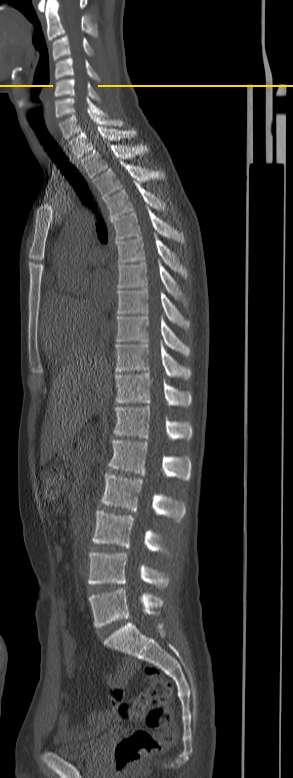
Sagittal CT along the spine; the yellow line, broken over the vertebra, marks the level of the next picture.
Level: C5.
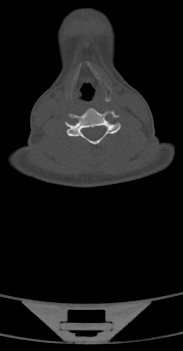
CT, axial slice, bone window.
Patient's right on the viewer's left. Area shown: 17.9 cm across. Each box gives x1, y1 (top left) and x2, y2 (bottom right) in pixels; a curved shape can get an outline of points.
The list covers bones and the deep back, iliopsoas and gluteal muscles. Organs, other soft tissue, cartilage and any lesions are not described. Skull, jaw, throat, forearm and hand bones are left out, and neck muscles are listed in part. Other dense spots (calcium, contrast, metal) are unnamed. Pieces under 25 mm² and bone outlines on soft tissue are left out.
C5 at x1=66 y1=108 x2=120 y2=143.